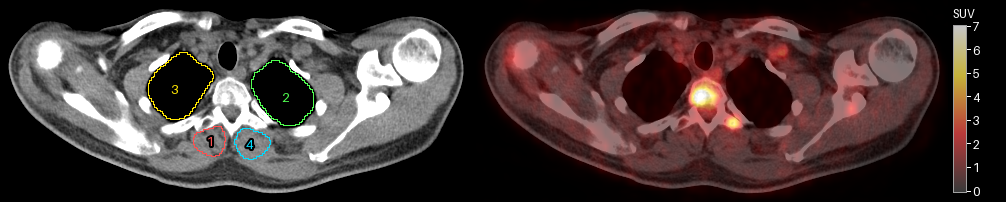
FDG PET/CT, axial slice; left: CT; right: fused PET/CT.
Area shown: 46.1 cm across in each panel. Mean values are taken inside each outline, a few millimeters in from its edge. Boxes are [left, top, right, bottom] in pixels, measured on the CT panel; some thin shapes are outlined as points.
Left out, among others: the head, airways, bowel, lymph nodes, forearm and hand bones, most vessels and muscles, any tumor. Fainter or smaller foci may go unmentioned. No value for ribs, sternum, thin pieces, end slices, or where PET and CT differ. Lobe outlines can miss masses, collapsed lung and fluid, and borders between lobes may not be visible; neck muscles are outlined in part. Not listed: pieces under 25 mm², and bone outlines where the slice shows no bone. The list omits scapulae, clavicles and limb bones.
Level of the thoracic inlet.
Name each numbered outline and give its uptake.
1: right deep back muscles, SUVmean 0.9
2: left upper lobe, SUVmean 0.6
3: right upper lobe, SUVmean 0.6
4: left deep back muscles, SUVmean 1.0
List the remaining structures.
Vertebrae (parts of two levels): [213, 77, 250, 104] and [196, 106, 264, 133]; SUVmean 2.4 outside the focus
Right ribs: [149, 56, 169, 71] and [140, 99, 150, 111] and [162, 115, 202, 133]
Left ribs: [290, 60, 309, 79] and [251, 100, 275, 123] and [316, 102, 326, 115] and [293, 126, 315, 136]
A focus of increased uptake lies at the edge of the spine, at [215, 85, 239, 109]; peak above SUV 7, the top of the scale.